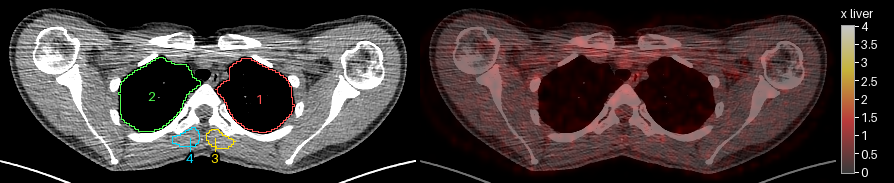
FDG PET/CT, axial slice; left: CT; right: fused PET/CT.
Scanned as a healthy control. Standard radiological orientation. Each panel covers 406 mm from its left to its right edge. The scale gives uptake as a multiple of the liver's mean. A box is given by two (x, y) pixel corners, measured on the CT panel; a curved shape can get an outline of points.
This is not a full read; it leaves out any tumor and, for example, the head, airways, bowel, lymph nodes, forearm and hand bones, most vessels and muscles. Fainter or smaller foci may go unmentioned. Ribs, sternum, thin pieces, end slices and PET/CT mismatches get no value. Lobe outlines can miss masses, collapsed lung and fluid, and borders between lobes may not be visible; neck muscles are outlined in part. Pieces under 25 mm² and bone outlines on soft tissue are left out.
Thoracic level.
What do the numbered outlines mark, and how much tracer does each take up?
1: upper lobe of the left lung, about 0.2 x liver
2: upper lobe of the right lung, about 0.2 x liver
3: left paraspinal muscles, about 0.3 x liver
4: right paraspinal muscles, about 0.4 x liver
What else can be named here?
Left clavicle: (219, 34)-(261, 50); about 0.4 x liver
Right clavicle: (148, 33)-(193, 50); about 0.6 x liver
Left humerus: (341, 41)-(384, 89); about 0.3 x liver
Right humerus: (33, 27)-(79, 74); about 0.3 x liver
Left scapula: outline (340, 75) (359, 93) (347, 98) (338, 114) (298, 151) (291, 163) (287, 163) (296, 148) (326, 120) (332, 92); about 0.4 x liver
Right scapula: outline (74, 63) (78, 65) (82, 79) (81, 103) (88, 125) (108, 146) (116, 159) (115, 163) (111, 161) (106, 146) (94, 134) (80, 113) (68, 88) (56, 79); about 0.5 x liver
Vertebrae (parts of two levels): (189, 84)-(219, 106) and (209, 108)-(231, 134) and (176, 110)-(198, 132)
Right ribs: (139, 53)-(156, 64) and (109, 79)-(119, 91) and outline (187, 103) (186, 115) (173, 130) (166, 131) (148, 141) (137, 141) (129, 137) (133, 134) (153, 133) (163, 129) (179, 115) and (111, 110)-(119, 124)
Left ribs: (252, 56)-(271, 66) and (288, 76)-(298, 86) and (296, 102)-(302, 117) and outline (221, 104) (241, 128) (262, 135) (263, 138) (285, 127) (292, 128) (273, 140) (259, 140) (235, 132) (221, 115) (219, 110)